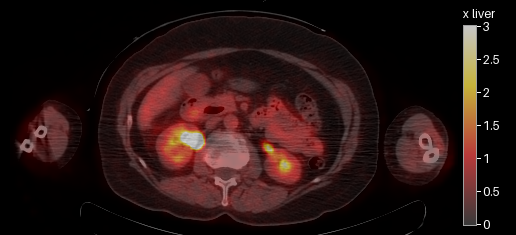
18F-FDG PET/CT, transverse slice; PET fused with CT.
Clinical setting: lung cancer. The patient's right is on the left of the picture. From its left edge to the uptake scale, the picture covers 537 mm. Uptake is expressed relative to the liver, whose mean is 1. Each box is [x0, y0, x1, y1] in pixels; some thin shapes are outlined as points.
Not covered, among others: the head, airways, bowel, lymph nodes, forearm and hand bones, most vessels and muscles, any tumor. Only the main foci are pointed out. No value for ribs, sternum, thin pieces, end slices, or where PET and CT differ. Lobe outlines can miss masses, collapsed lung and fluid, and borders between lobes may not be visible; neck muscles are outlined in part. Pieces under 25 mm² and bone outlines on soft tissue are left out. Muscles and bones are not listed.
Abdominal level.
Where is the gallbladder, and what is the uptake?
At [183, 73, 209, 98]; mean uptake 0.6 times the liver's.
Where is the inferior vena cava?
At [206, 116, 219, 127].
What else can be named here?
Pancreas: [211, 92, 235, 109]; mean uptake 0.7 times the liver's
Left kidney: [264, 150, 300, 183]; mean uptake 1.0 times the liver's
Right kidney: [156, 123, 196, 169]; mean uptake 1.3 times the liver's
Aorta: [224, 114, 237, 128]
Stomach: [228, 77, 259, 91]
Liver: [137, 67, 196, 128]; here 0.8 times the whole liver's mean
On PET there is increased uptake at [265, 145, 272, 152] and [280, 161, 289, 169], in or next to the left kidney (brightest of these: peak uptake 2.9 times the liver's mean). Increased uptake in or close to the right kidney lies at [178, 131, 204, 149]; peak above 3 times the liver's mean, the top of the scale.